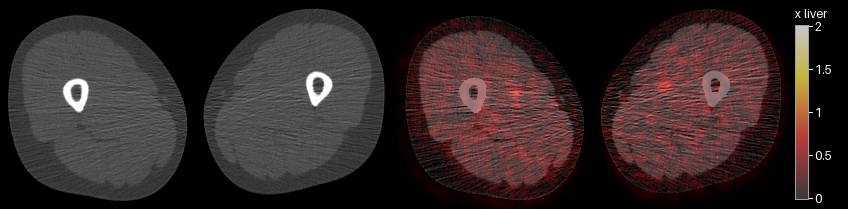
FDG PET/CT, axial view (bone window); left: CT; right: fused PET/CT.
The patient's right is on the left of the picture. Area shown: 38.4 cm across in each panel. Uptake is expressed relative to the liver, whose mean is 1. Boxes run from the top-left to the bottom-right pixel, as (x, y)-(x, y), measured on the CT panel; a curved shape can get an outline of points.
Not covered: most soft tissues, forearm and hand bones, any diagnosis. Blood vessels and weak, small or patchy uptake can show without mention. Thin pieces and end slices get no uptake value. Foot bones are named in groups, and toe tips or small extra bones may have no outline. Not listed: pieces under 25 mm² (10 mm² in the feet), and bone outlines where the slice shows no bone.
The slice passes through the thighs.
The left femur is at (305, 70)-(332, 106), mean uptake 0.2 times the liver's. Right femur (62, 77)-(89, 112): mean uptake 0.2 times the liver's.